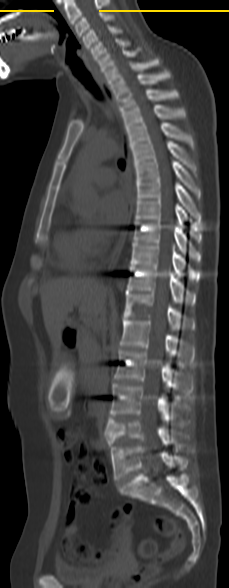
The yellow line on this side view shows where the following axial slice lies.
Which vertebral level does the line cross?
The line runs through the body of C2.
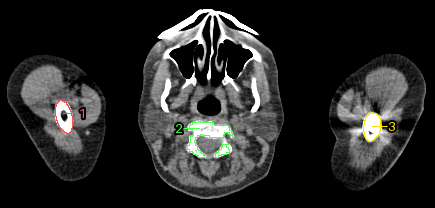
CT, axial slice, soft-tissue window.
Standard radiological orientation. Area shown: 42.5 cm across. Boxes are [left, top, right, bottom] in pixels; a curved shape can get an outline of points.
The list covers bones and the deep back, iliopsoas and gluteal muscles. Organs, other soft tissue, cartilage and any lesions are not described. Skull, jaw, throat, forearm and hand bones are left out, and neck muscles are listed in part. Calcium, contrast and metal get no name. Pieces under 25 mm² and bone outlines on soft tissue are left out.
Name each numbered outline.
1: right humerus
2: C2
3: left humerus